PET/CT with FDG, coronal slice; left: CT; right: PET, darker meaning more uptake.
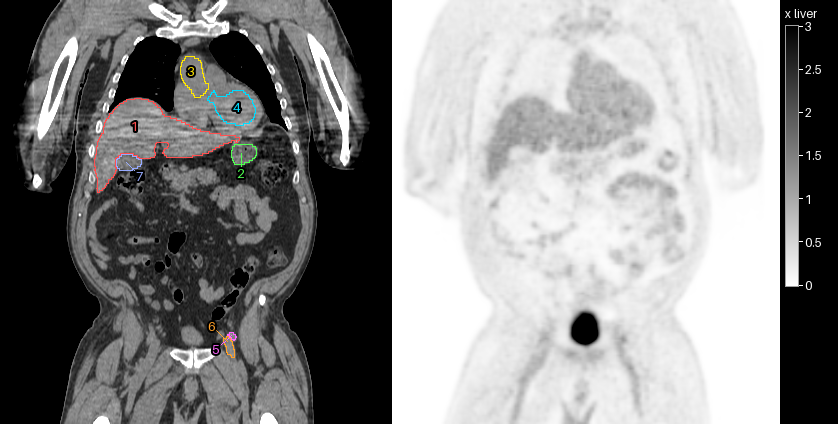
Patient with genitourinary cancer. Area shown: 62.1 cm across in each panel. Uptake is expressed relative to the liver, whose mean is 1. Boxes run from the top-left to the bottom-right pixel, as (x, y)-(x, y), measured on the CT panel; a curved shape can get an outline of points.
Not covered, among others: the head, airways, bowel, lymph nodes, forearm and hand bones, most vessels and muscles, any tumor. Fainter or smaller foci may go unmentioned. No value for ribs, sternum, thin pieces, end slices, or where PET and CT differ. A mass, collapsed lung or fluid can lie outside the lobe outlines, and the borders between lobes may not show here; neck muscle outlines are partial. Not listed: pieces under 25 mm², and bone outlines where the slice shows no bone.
The plane lies in the middle of the trunk.
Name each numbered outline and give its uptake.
1: liver, here 1.0 times the whole liver's mean
2: stomach with its contents, about 0.6 x liver
3: aorta, about 0.9 x liver
4: left ventricle, about 0.9 x liver
5: left external iliac or femoral artery
6: left external iliac or femoral vein, about 0.9 x liver
7: gallbladder, about 0.5 x liver
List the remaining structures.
Bladder: (181, 325)-(202, 344); peak above the display maximum of 3 x liver
Middle lobe of the right lung: (110, 79)-(173, 110); about 0.2 x liver
Upper lobe of the left lung: outline (232, 32) (237, 32) (246, 38) (259, 54) (275, 90) (275, 97) (279, 105) (279, 115) (285, 127) (270, 121) (268, 114) (265, 112) (262, 99) (255, 90) (247, 83) (233, 76) (216, 61) (209, 48) (210, 43) (214, 39) (220, 36) (227, 36); about 0.2 x liver
Upper lobe of the right lung: (120, 38)-(180, 82); about 0.2 x liver
Pancreas: (171, 167)-(215, 190); about 0.5 x liver
Heart muscle: outline (225, 83) (243, 84) (254, 92) (261, 103) (262, 111) (258, 125) (248, 130) (226, 130) (225, 128) (215, 127) (208, 113) (206, 101) (212, 103) (215, 112) (226, 124) (234, 124) (235, 126) (249, 124) (256, 113) (253, 99) (243, 89) (232, 89) (225, 95) (217, 95) (215, 91) (216, 84); about 0.8 x liver
Right atrium: (173, 83)-(205, 123); about 0.8 x liver
Right ventricle: (203, 103)-(206, 110)
Right external iliac or femoral artery: (147, 330)-(155, 342)
Right femoral vein: (146, 338)-(159, 363); about 0.8 x liver
Portal or splenic vein: (162, 143)-(166, 145)
Pulmonary trunk: (206, 64)-(224, 83); about 0.8 x liver
Left iliopsoas muscle: (240, 302)-(261, 363); about 0.3 x liver
Right iliopsoas muscle: (123, 311)-(143, 359); about 0.3 x liver
Left pubis: (194, 349)-(214, 369); about 0.8 x liver
Left iliac bone: (260, 295)-(264, 303)
Right pubis: (171, 349)-(192, 367); about 0.8 x liver
Left clavicle: (202, 0)-(225, 22); about 0.5 x liver
Right clavicle: (150, 4)-(181, 25); about 0.4 x liver
Left femur: (260, 413)-(277, 423); about 0.3 x liver
Right femur: (93, 415)-(108, 423)
Left humerus: outline (309, 34) (324, 49) (331, 70) (347, 103) (349, 158) (345, 164) (340, 158) (343, 145) (342, 129) (321, 82) (319, 71) (309, 46); about 0.3 x liver
Right humerus: outline (73, 36) (77, 43) (74, 61) (49, 127) (39, 140) (38, 120) (49, 87) (51, 73) (66, 43) and (33, 174)-(40, 187); about 0.3 x liver
Sternum: (175, 19)-(208, 37)
Right ribs: (156, 28)-(166, 37) and (134, 38)-(143, 44) and (121, 54)-(127, 65) and (114, 73)-(120, 82) and (109, 90)-(114, 97) and (103, 103)-(108, 112) and (96, 120)-(101, 132) and (89, 144)-(94, 157) and (89, 173)-(94, 183)
Left ribs: (220, 23)-(228, 33) and (240, 30)-(246, 37) and (256, 45)-(261, 53) and (267, 64)-(273, 74) and (274, 83)-(281, 91) and (280, 99)-(285, 108) and (285, 118)-(290, 128) and (293, 143)-(298, 153) and (293, 171)-(298, 183)
Increased uptake in or close to the bladder lies at (179, 311)-(206, 344); peak above the display maximum of 3 x liver. The bladder's area of uptake on PET is larger than its outline on the CT.